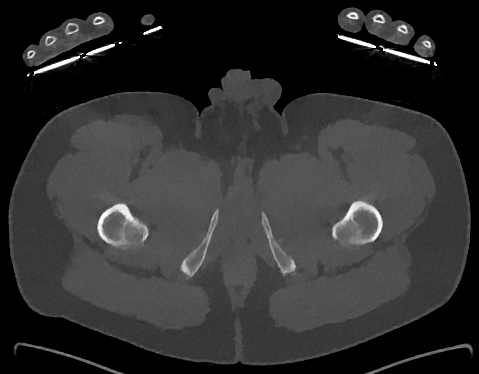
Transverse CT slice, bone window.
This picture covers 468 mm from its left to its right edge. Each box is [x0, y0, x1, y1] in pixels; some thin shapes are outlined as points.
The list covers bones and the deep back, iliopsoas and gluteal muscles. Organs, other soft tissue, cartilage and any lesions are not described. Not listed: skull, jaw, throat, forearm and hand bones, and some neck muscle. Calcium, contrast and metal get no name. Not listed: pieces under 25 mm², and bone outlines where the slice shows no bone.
Pelvic level.
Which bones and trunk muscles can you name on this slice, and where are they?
The left inferior pubic (ischiopubic) ramus and ischium are at outline 262,211 266,214 276,244 295,263 295,272 284,275 277,266 262,226. The right inferior pubic (ischiopubic) ramus and ischium are at outline 216,210 217,223 203,261 194,275 185,276 181,269 182,262 201,244. Left femur at [333, 197, 382, 246]. Right femur at [96, 202, 147, 249]. The left gluteus maximus is at [273, 249, 405, 327]. Right gluteus maximus: [73, 251, 206, 325].